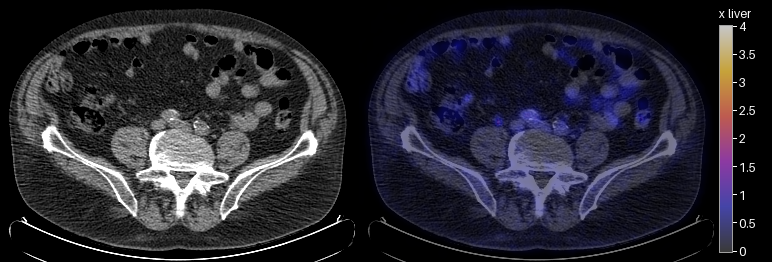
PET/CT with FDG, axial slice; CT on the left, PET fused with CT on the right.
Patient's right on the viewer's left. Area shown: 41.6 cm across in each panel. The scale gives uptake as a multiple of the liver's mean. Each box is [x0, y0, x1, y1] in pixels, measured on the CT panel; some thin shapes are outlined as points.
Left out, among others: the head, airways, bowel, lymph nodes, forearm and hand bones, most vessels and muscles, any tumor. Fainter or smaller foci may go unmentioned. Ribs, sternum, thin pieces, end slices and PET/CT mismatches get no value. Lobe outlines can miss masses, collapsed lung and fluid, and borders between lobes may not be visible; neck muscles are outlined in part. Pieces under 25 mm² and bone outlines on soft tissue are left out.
Pelvic level.
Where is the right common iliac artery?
At [161, 109, 179, 121].
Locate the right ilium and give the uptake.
Outline 48,126 55,127 65,144 75,153 121,175 136,201 134,216 119,201 109,182 97,170 44,146 42,133; mean uptake 0.3 times the liver's.
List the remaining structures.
Right gluteus medius: outline 56,154 94,171 109,185 113,195 108,196 60,169 51,159; mean uptake 0.2 times the liver's
Left psoas: [217, 132, 247, 165]; mean uptake 0.2 times the liver's
Left ilium: outline 308,131 316,141 315,151 261,172 240,194 236,208 222,218 221,203 237,177 284,157; mean uptake 0.3 times the liver's
Left gluteus medius: outline 300,157 306,159 306,164 295,177 252,200 242,200 247,188 261,175; mean uptake 0.2 times the liver's
Right iliacus: [94, 158, 109, 165]
Vertebrae (parts of two levels): outline 152,143 155,155 164,153 188,164 204,162 214,171 225,174 227,179 213,183 208,189 195,182 183,203 182,214 178,215 176,196 167,182 140,180 137,177 138,173 152,166 and [196, 185, 203, 193]; mean uptake 0.4 times the liver's
Right gluteus maximus: [111, 207, 118, 212]
Left deep back muscles: [187, 199, 217, 229]; mean uptake 0.2 times the liver's
Left common iliac vein: [171, 121, 190, 131]
Right deep back muscles: [140, 192, 173, 228]; mean uptake 0.2 times the liver's
Left iliacus: [245, 164, 254, 169]
Right common iliac vein: [151, 119, 164, 130]
Left common iliac artery: [193, 119, 209, 134]
Right psoas: [112, 128, 146, 163]; mean uptake 0.2 times the liver's